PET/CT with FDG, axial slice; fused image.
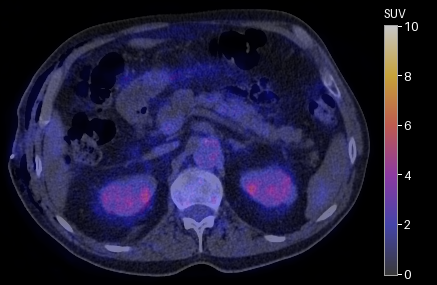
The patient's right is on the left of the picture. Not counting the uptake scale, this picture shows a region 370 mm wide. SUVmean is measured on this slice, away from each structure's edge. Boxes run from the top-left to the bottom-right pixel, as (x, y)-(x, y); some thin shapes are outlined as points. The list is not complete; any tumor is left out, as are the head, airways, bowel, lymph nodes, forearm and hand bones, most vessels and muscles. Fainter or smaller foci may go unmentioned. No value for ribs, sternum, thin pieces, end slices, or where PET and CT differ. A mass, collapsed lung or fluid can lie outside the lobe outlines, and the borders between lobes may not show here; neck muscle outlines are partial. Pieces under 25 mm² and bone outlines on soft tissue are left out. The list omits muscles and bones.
The slice passes through the abdomen.
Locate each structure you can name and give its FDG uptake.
Left adrenal gland at (228, 139)-(251, 149). Left kidney (239, 166)-(297, 205): SUVmean 3.0. Right kidney, (99, 174)-(157, 215), SUVmean 2.9. Liver at (44, 111)-(70, 209) and (130, 39)-(160, 47). The pancreas is at outline (176, 90) (191, 90) (193, 96) (220, 93) (224, 100) (234, 99) (251, 106) (261, 116) (262, 122) (271, 123) (275, 128) (287, 125) (298, 128) (303, 139) (311, 139) (312, 144) (305, 147) (280, 138) (265, 138) (212, 107) (201, 105) (195, 105) (186, 115) (164, 118) (158, 124) (159, 108) and (310, 153)-(315, 159), SUVmean 1.3. Spleen at (305, 136)-(346, 218). Stomach (128, 68)-(167, 101): SUVmean 1.1. Aorta, (193, 139)-(221, 165), SUVmean 2.3. Inferior vena cava: (153, 143)-(175, 155). Portal and splenic vein: outline (193, 108) (203, 108) (211, 111) (222, 119) (240, 126) (241, 132) (207, 116) (190, 115) (188, 113) and (161, 116)-(184, 133).
On PET there is increased uptake at (249, 185)-(255, 192), in or next to the left kidney (peak SUV 4.8 in this picture). On PET there is increased uptake at (142, 191)-(147, 201), in or next to the right kidney (peak SUV 4.7 in this picture).